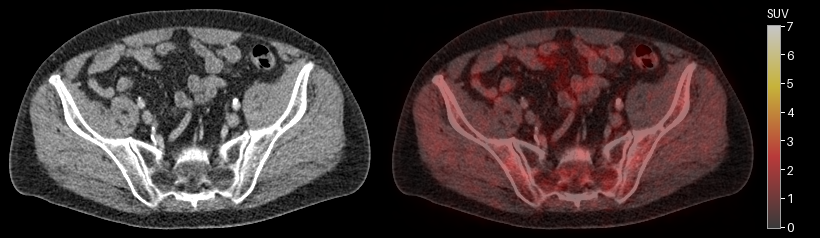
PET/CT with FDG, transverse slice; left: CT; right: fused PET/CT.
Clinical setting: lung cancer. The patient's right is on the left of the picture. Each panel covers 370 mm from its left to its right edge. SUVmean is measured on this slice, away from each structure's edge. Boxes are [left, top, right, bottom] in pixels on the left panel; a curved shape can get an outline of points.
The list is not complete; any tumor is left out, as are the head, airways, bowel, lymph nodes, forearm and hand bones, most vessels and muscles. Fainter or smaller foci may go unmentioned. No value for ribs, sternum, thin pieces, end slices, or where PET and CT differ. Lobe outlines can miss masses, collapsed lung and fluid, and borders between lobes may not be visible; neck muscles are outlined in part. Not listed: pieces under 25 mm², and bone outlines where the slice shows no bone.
The slice passes through the pelvis.
Left iliac artery at [232, 98, 239, 108]. The right iliac artery is at [137, 98, 144, 107]. Left iliac vein at [228, 112, 239, 125]. Right iliac vein: [142, 111, 151, 123]. Left deep back muscles: [203, 200, 224, 210]. Right deep back muscles, [163, 198, 188, 211], SUVmean 0.8. The left gluteus maximus is at outline 309,165 325,165 327,168 319,176 267,202 249,205 265,183, SUVmean 0.5. Right gluteus maximus outline 52,171 68,172 116,189 133,198 141,210 131,213 77,193 55,180: SUVmean 0.7. Left gluteus medius, outline 328,83 335,86 341,100 338,148 324,156 309,157 270,176 263,176 263,168 272,154 319,114, SUVmean 0.9. The right gluteus medius is at outline 34,103 42,104 54,130 72,145 110,161 118,169 119,179 109,182 81,171 48,167 40,160 32,128, SUVmean 1.0. Left gluteus minimus, outline 312,72 319,72 327,78 316,116 298,133 282,139 308,105 308,77, SUVmean 0.8. The right gluteus minimus is at outline 48,91 53,91 65,122 99,151 88,150 58,133 46,105, SUVmean 0.8. Left iliopsoas, [242, 61, 302, 128], SUVmean 0.7. Right iliopsoas [71, 88, 136, 136]: SUVmean 0.8. The left ilium is at outline 308,63 311,63 311,68 305,84 304,111 276,138 253,188 247,196 235,202 232,198 239,190 237,181 249,144 249,132 267,128 283,113 294,84, SUVmean 1.4. Right ilium outline 52,75 59,75 77,110 92,128 109,138 128,138 131,141 128,145 147,177 150,189 147,196 153,205 145,204 132,193 125,175 104,148 78,134 69,125 62,98 49,82: SUVmean 1.3. The sacrum is at [131, 135, 247, 207], SUVmean 1.2.